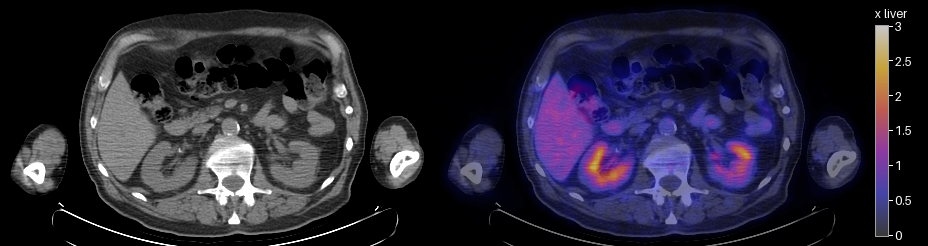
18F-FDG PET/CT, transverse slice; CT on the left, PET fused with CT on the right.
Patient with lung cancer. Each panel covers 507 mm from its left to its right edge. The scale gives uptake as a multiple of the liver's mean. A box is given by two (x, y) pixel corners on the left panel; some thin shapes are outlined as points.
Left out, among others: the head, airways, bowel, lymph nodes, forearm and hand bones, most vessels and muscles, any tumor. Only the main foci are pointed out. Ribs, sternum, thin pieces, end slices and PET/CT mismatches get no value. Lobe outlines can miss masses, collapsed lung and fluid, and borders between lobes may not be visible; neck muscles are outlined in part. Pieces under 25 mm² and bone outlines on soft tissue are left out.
Abdominal level.
Left kidney (270, 141)-(318, 186): mean uptake 1.4 times the liver's. Right kidney (141, 141)-(195, 192): mean uptake 1.5 times the liver's. The liver is at (97, 74)-(155, 180), mean uptake on this slice 1.1 times the whole liver's mean. Pancreas, (187, 106)-(222, 125), mean uptake 0.5 times the liver's. The aorta is at (222, 118)-(239, 135), mean uptake 0.6 times the liver's. Inferior vena cava at (193, 123)-(210, 134). Left deep back muscles, (242, 195)-(300, 223), mean uptake 0.3 times the liver's. Right deep back muscles (160, 197)-(227, 223): mean uptake 0.3 times the liver's. Left psoas: (254, 163)-(265, 184). Right psoas at (199, 165)-(211, 187). Left humerus, (391, 150)-(418, 176), mean uptake 0.1 times the liver's. Right humerus, (24, 162)-(44, 183), mean uptake 0.1 times the liver's. Vertebrae (parts of two levels) outline (240, 144) (250, 149) (252, 157) (249, 183) (259, 190) (270, 192) (253, 192) (251, 204) (243, 194) (228, 194) (219, 202) (214, 193) (199, 193) (214, 189) (219, 184) (218, 176) (211, 167) (211, 157) and (229, 214)-(238, 223): mean uptake 0.6 times the liver's. Right ribs at (91, 117)-(95, 127) and (99, 165)-(106, 175) and (132, 193)-(145, 200). Left ribs at (347, 139)-(352, 149) and (322, 177)-(333, 188).
Increased uptake in or close to the left kidney lies at (301, 149)-(311, 157); peak uptake 2.4 times the liver's mean. Increased uptake in or close to the right kidney lies at (152, 149)-(165, 172) and (172, 173)-(179, 177); highest among them: peak uptake 2.6 times the liver's mean.